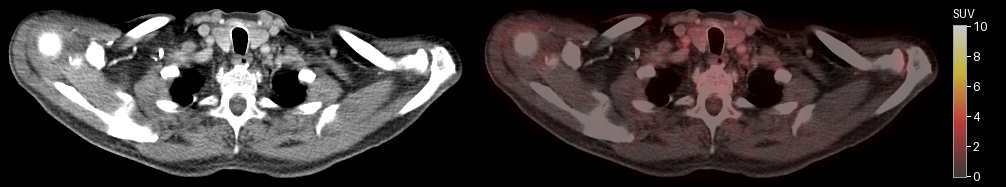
PET/CT with FDG, transverse slice; left: CT; right: fused PET/CT.
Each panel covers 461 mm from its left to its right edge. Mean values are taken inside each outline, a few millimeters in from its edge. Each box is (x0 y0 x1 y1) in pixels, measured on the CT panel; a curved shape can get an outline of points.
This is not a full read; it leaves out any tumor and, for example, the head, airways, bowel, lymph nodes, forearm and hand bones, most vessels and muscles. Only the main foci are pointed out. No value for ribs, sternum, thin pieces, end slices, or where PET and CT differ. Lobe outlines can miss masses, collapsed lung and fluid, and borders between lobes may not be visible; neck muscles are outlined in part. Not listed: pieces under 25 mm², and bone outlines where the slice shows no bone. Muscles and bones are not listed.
The slice passes through the thoracic inlet.
| Structure | Location | Uptake |
|---|---|---|
| left upper lobe | (273 74 303 105) | - |
| right upper lobe | (172 71 200 103) | - |
| left thyroid lobe | (240 22 268 48) | SUVmean 1.5 |
| right thyroid lobe | (212 20 239 51) | SUVmean 1.5 |